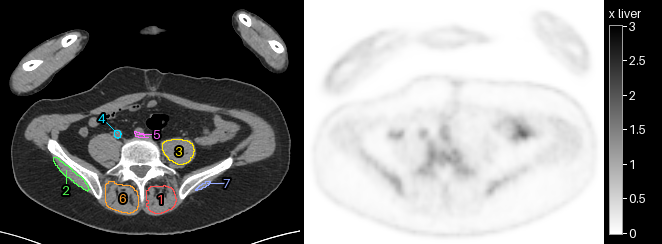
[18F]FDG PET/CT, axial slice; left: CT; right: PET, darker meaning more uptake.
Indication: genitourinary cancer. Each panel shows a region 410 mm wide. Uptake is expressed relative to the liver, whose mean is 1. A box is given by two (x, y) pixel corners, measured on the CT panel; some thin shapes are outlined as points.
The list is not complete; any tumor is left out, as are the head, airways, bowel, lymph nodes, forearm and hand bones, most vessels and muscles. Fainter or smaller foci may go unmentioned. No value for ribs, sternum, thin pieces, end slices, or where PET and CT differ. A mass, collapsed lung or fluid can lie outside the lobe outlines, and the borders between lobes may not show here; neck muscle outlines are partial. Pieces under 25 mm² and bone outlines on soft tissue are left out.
Lower abdomen, at the iliac crests.
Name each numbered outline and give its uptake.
1: left deep back muscles, mean uptake 0.2 times the liver's
2: right gluteus medius, mean uptake 0.3 times the liver's
3: left psoas, mean uptake 0.2 times the liver's
4: right iliac artery
5: left iliac vein
6: right deep back muscles, mean uptake 0.2 times the liver's
7: left gluteus medius
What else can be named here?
Left iliac artery: (135, 128)-(143, 132)
Right iliac vein: (123, 139)-(125, 143)
Right psoas: (89, 134)-(120, 163); mean uptake 0.3 times the liver's
Right iliacus: (67, 153)-(92, 167)
Left ilium: outline (229, 157) (232, 158) (232, 162) (228, 167) (202, 179) (183, 198) (179, 197) (179, 189) (187, 178) (205, 172); mean uptake 0.6 times the liver's
Right ilium: outline (50, 139) (56, 141) (72, 161) (96, 174) (102, 190) (99, 198) (95, 196) (92, 188) (79, 173) (48, 149); mean uptake 0.7 times the liver's
Vertebra: outline (133, 141) (153, 144) (159, 152) (159, 160) (175, 172) (157, 174) (146, 180) (142, 189) (142, 200) (140, 189) (134, 180) (130, 178) (122, 180) (122, 172) (107, 173) (121, 160) (122, 147); mean uptake 0.9 times the liver's